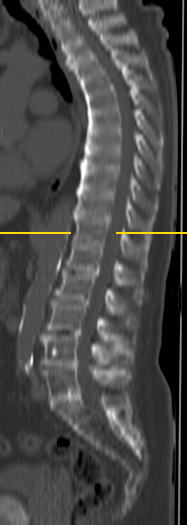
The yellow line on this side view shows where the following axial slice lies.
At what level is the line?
The line crosses the T12 vertebral body.
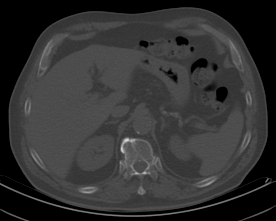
Transverse CT slice, bone window.
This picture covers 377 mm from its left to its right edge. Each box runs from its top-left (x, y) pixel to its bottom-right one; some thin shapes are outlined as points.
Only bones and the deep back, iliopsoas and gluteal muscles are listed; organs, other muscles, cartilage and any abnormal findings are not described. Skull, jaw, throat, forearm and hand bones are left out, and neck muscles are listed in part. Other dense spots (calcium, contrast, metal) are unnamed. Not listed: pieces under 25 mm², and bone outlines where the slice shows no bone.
Part of T11 at (138, 187) to (144, 194). T12 vertebra: (120, 138) to (157, 179). Left 8th rib at (235, 59) to (242, 69). Left 9th rib at (246, 91) to (251, 104). Left 10th rib at (241, 132) to (250, 151). The left 11th rib is at (195, 176) to (217, 187). The left 12th rib is at (154, 158) to (160, 168). The right 8th rib is at (38, 65) to (45, 74). The right 9th rib is at (25, 98) to (29, 113). Right 10th rib: (30, 149) to (44, 169). Right 11th rib at (78, 187) to (98, 192). Right 12th rib at (120, 161) to (124, 170). The left deep back muscles are at (146, 178) to (186, 197). Right deep back muscles: (101, 179) to (136, 199).